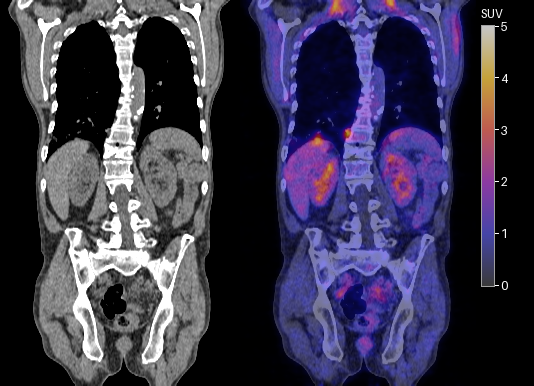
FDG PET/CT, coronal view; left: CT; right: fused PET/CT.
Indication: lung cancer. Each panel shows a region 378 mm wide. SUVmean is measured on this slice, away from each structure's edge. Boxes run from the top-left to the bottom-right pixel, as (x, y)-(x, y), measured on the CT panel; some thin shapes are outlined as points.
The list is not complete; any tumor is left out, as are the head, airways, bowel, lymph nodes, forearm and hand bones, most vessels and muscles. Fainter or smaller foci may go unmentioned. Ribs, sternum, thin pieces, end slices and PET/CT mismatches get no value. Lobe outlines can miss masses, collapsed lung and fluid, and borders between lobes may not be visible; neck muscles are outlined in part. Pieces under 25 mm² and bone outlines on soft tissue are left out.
The plane lies in the back part of the trunk.
The left kidney is at (140, 146)-(175, 207), SUVmean 1.9. The right kidney is at (68, 154)-(97, 205), SUVmean 2.3. Liver (46, 139)-(89, 220): SUVmean 1.8. Left lower lobe (134, 36)-(201, 147): SUVmean 0.3. Right lower lobe, (46, 69)-(119, 156) and (71, 133)-(72, 138), SUVmean 0.4. The left upper lobe is at (138, 17)-(186, 44), SUVmean 0.3. The right upper lobe is at (55, 22)-(116, 87), SUVmean 0.3. Spleen (149, 127)-(200, 158): SUVmean 1.4. Aorta, (131, 66)-(144, 117), SUVmean 1.1. Left deep back muscles (124, 0)-(141, 14): SUVmean 1.0. The right deep back muscles are at (98, 0)-(115, 18), SUVmean 1.6. Left gluteus maximus, outline (198, 292) (203, 298) (203, 321) (198, 328) (197, 336) (183, 368) (172, 379) (166, 379) (166, 365) (170, 363) (176, 351) (180, 335) (185, 331) (199, 308), SUVmean 0.8. The right gluteus maximus is at outline (44, 311) (64, 335) (67, 348) (75, 362) (72, 368) (63, 363) (51, 348) (48, 332) (46, 331) (48, 326) (43, 318), SUVmean 0.6. Left gluteus medius, (179, 245)-(198, 314), SUVmean 0.8. Right gluteus medius, (41, 236)-(68, 312), SUVmean 0.7. Left gluteus minimus: (176, 300)-(182, 310). Left psoas outline (134, 169) (136, 169) (144, 190) (151, 200) (156, 220) (152, 220) (152, 217) (145, 211) (145, 200) (140, 198) (136, 188): SUVmean 0.6. Left iliacus: (166, 240)-(177, 258). Right psoas (90, 174)-(104, 220): SUVmean 0.7. Left hip bone, outline (185, 234) (192, 236) (193, 241) (184, 251) (172, 283) (172, 291) (170, 292) (172, 319) (163, 330) (161, 351) (158, 357) (150, 363) (142, 363) (141, 354) (148, 344) (152, 320) (162, 299) (162, 292) (159, 289) (156, 278) (159, 264) (163, 260) (168, 262) (175, 261), SUVmean 0.7. Right hip bone outline (72, 227) (79, 230) (78, 243) (75, 245) (74, 250) (82, 251) (85, 249) (90, 269) (94, 275) (85, 289) (85, 295) (92, 311) (92, 318) (95, 320) (97, 344) (102, 352) (100, 361) (90, 359) (84, 353) (82, 348) (83, 328) (75, 318) (72, 310) (72, 305) (77, 297) (77, 283) (68, 254) (69, 242) (63, 231): SUVmean 0.6. Sacrum (89, 249)-(148, 274) and (149, 260)-(158, 276): SUVmean 0.8. Left scapula outline (181, 2) (187, 7) (194, 6) (195, 2) (198, 2) (200, 6) (198, 23) (204, 52) (204, 85) (201, 83) (204, 69) (198, 24) (190, 12) (182, 10): SUVmean 0.7. Right scapula, outline (40, 17) (46, 22) (61, 19) (61, 23) (51, 25) (48, 28) (43, 41) (42, 81) (47, 92) (45, 100) (40, 76) (41, 43) (43, 40) (38, 25) and (18, 0)-(32, 8), SUVmean 1.0. The vertebrae (parts of 18 levels) are at (117, 0)-(121, 3) and (116, 6)-(125, 12) and (112, 13)-(128, 21) and (126, 19)-(137, 27) and (107, 22)-(117, 29) and (114, 34)-(133, 50) and (116, 49)-(132, 63) and (117, 64)-(130, 78) and (120, 79)-(129, 89) and (122, 90)-(128, 93) and (120, 96)-(129, 100) and (117, 101)-(128, 113) and (112, 114)-(131, 128) and (105, 127)-(134, 143) and (103, 144)-(132, 158) and (103, 161)-(132, 177) and (107, 180)-(131, 194) and (128, 199)-(137, 209) and (110, 202)-(115, 211) and (131, 214)-(148, 229) and (102, 215)-(119, 231) and (134, 232)-(155, 246) and (96, 234)-(120, 248), SUVmean 1.0. Right ribs: (100, 21)-(104, 25) and (63, 28)-(73, 35) and (110, 34)-(113, 40) and (53, 41)-(61, 50) and (51, 54)-(57, 63) and (51, 67)-(55, 76) and (51, 84)-(55, 93) and (51, 101)-(56, 113) and (48, 120)-(53, 132) and (41, 146)-(47, 160) and (40, 178)-(44, 192). The left ribs are at (166, 15)-(177, 21) and (139, 17)-(146, 21) and (181, 28)-(189, 35) and (132, 32)-(136, 38) and (187, 41)-(193, 48) and (191, 56)-(196, 65) and (193, 75)-(198, 85) and (197, 97)-(201, 108) and (199, 120)-(205, 130) and (202, 146)-(207, 158) and (201, 182)-(206, 194).
A focus of increased uptake lies in the lower neck, right of the midline, next to the right deep back muscles, at (90, 0)-(101, 14); peak SUV 4.0 in this picture. There is a focus of increased uptake in the lower neck, left of the midline (peak SUV 4.0 in this picture), at (145, 0)-(153, 6). There is a focus of increased uptake in the chest, right of the midline, next to the right lower lobe and the spine (peak SUV 4.0 in this picture), at (104, 129)-(110, 138).